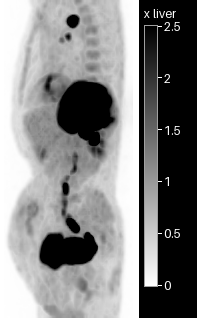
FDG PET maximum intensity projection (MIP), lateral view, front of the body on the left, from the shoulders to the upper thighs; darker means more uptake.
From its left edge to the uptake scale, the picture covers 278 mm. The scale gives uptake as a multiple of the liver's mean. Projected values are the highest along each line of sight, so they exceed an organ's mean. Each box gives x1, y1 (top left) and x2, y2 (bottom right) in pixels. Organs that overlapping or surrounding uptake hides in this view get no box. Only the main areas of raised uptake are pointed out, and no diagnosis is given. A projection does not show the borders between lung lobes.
Visible uptake, head to foot:
- Heart: x1=23 y1=57 x2=80 y2=115; peak above 2.5 times the liver's mean, the top of the scale
- Urinary bladder: x1=38 y1=232 x2=98 y2=270; peak above 2.5 times the liver's mean, the top of the scale
- Kidney region: x1=73 y1=109 x2=112 y2=165; peak above 2.5 times the liver's mean, the top of the scale
An area of increased uptake lies at the level of the chest, covering x1=56 y1=79 x2=115 y2=135; peak above 2.5 times the liver's mean, the top of the scale. There is a focus of increased uptake at the level of the chest (peak above 2.5 times the liver's mean, the top of the scale), at x1=65 y1=15 x2=80 y2=28. Focal uptake at the level of the chest, at x1=65 y1=32 x2=72 y2=40: peak above 2.5 times the liver's mean, the top of the scale.
Further increased uptake at x1=64 y1=217 x2=80 y2=233 (peak above 2.5 times the liver's mean, the top of the scale) lies outside the named organs, though on this projection it may overlap them. There is also increased uptake at x1=62 y1=182 x2=69 y2=195 on this projection (peak above 2.5 times the liver's mean, the top of the scale).